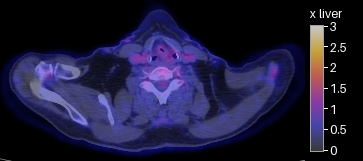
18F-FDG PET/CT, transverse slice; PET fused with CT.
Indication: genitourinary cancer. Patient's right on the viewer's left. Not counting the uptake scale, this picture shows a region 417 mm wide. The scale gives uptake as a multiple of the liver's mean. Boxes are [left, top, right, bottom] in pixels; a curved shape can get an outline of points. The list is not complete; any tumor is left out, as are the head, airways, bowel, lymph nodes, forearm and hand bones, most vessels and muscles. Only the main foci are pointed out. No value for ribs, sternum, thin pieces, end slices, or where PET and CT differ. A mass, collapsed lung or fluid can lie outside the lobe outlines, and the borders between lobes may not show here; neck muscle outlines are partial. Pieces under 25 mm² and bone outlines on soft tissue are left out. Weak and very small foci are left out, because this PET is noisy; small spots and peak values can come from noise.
Level of the lower cervical spine.
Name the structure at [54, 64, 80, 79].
Right clavicle, mean uptake 0.5 times the liver's.
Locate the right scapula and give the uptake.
Outline 40,63 50,65 53,69 43,86 58,94 73,107 85,119 86,124 74,120 63,105 33,92 30,81 35,68 and [99, 94, 113, 123]; mean uptake 0.5 times the liver's.
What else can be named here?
Left deep back muscles (part): [168, 92, 188, 118]; mean uptake 0.5 times the liver's
Cervical vertebrae (parts of two levels): [139, 66, 180, 79] and outline 175,79 182,80 182,84 169,92 165,103 160,103 154,92 140,86 141,82 147,81 158,91 163,92; mean uptake 0.9 times the liver's
Right deep back muscles (part): [136, 94, 156, 116]; mean uptake 0.5 times the liver's